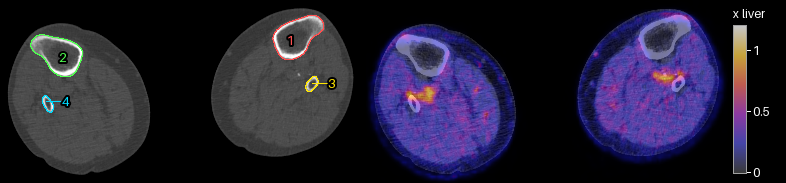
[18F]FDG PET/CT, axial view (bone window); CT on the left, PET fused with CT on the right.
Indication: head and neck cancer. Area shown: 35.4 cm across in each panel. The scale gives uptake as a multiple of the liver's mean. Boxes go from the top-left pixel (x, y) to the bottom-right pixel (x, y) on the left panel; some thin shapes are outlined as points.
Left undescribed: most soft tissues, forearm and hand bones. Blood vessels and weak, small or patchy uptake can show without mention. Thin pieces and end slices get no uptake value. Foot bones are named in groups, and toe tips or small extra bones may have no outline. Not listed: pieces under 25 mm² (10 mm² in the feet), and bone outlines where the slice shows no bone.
Lower legs.
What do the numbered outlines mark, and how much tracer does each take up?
1: left tibia, mean uptake 0.1 times the liver's
2: right tibia, mean uptake 0.1 times the liver's
3: left fibula
4: right fibula
A focus of increased uptake lies in the right lower leg, next to the right fibula, at (41, 88) to (67, 100); peak uptake 1.0 times the liver's mean. Blood vessels and other physiologic uptake can look like this, as can disease.